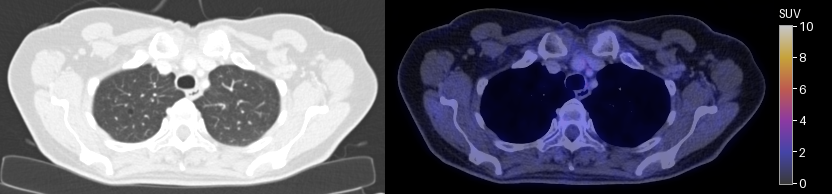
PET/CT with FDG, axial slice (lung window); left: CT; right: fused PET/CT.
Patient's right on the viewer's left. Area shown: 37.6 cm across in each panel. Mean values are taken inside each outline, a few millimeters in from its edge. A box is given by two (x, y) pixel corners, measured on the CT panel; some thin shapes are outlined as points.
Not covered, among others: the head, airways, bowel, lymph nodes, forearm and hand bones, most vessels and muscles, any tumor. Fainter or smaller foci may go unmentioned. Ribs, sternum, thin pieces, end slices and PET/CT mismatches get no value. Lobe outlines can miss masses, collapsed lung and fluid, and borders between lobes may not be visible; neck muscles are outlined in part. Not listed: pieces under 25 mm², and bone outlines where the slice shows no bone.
Chest.
The left upper lobe is at (193, 64)-(279, 146), SUVmean 0.6. Right upper lobe (92, 64)-(183, 142): SUVmean 0.6. Left deep back muscles, (186, 149)-(214, 166), SUVmean 1.1. Right deep back muscles (150, 147)-(177, 165): SUVmean 1.3. The left clavicle is at (203, 32)-(231, 56), SUVmean 1.3. Right clavicle, (147, 34)-(177, 58), SUVmean 1.1. Left scapula, outline (314, 105) (325, 105) (327, 110) (309, 119) (302, 134) (289, 148) (284, 164) (273, 167) (265, 162) (249, 174) (248, 167) (255, 159) (279, 150) (299, 133) (307, 109), SUVmean 1.0. The right scapula is at outline (52, 97) (67, 101) (70, 127) (87, 148) (109, 160) (109, 173) (101, 161) (86, 163) (81, 159) (80, 144) (65, 123) (64, 109) (52, 103). Vertebrae (parts of two levels) (170, 99)-(196, 115) and (150, 119)-(214, 151): SUVmean 1.6. Right ribs at (123, 52)-(145, 68) and (89, 79)-(99, 95) and (87, 113)-(94, 128) and outline (165, 120) (168, 125) (166, 131) (148, 146) (118, 151) (107, 145) (107, 141) (124, 144) (145, 143) (157, 135). Left ribs at (233, 53)-(254, 69) and (277, 81)-(285, 95) and (278, 112)-(285, 125) and (198, 121)-(204, 132) and (247, 138)-(269, 151).